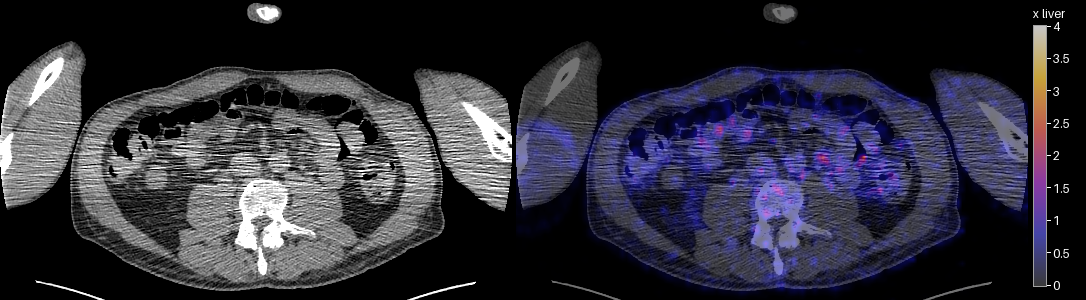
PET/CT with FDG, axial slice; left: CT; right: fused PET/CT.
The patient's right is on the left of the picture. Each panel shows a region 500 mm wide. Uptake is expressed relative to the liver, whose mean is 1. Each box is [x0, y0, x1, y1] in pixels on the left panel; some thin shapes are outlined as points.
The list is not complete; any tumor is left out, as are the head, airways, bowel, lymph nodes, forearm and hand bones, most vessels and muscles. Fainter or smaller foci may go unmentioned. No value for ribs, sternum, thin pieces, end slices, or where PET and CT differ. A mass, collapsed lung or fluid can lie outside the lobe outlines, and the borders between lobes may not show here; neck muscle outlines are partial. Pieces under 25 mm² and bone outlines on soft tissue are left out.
The slice passes through the abdomen.
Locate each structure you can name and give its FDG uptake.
Outlined structures:
Right kidney: [169, 198, 177, 213]
Aorta: [269, 152, 289, 173]; mean uptake 0.7 times the liver's
Inferior vena cava: [232, 157, 260, 176]; mean uptake 0.6 times the liver's
Left deep back muscles: [269, 236, 337, 277]; mean uptake 0.3 times the liver's
Right deep back muscles: [184, 243, 254, 280]; mean uptake 0.2 times the liver's
Left psoas: [289, 176, 339, 225]; mean uptake 0.2 times the liver's
Right psoas: [188, 179, 234, 231]; mean uptake 0.2 times the liver's
Vertebrae (parts of two levels): [235, 179, 314, 246] and [244, 233, 256, 249] and [263, 233, 273, 246] and [258, 249, 265, 274]; mean uptake 0.8 times the liver's